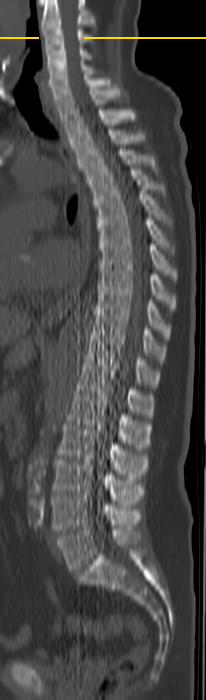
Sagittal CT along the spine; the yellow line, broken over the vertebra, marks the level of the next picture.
Level: C3.
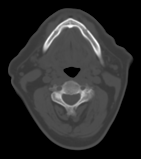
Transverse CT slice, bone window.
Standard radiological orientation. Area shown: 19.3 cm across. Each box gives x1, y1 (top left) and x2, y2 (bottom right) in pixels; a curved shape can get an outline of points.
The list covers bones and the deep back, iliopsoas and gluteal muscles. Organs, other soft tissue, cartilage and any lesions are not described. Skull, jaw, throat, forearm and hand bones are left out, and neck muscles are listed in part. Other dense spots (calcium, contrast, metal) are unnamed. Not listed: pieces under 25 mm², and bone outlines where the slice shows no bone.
| Structure | Location |
|---|---|
| C3 vertebra | x1=50 y1=81 x2=93 y2=115 |